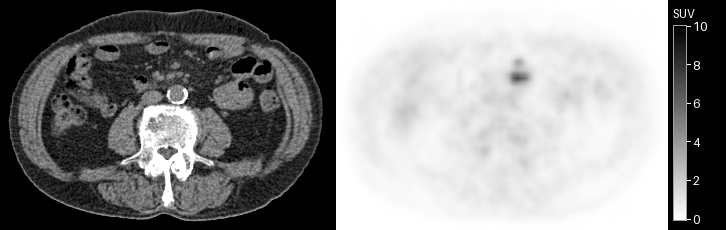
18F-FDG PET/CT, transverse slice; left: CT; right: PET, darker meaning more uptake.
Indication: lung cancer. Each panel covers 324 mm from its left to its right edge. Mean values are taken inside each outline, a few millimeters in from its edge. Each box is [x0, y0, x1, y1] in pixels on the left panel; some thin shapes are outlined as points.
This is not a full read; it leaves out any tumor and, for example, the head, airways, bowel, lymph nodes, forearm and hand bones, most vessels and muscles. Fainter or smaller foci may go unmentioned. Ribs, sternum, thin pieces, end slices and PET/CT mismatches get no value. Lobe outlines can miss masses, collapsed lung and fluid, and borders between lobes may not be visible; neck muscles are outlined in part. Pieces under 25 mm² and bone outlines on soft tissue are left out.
Abdominal level.
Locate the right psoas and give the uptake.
At [109, 108, 136, 153]; SUVmean 1.0.
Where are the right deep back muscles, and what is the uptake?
At [100, 169, 162, 210]; SUVmean 0.7.
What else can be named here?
Inferior vena cava: [141, 89, 160, 104]
Left psoas: [201, 109, 228, 155]; SUVmean 1.0
Aorta: [166, 85, 187, 102]; SUVmean 1.7
Left deep back muscles: [175, 171, 230, 212]; SUVmean 0.8
Vertebrae (parts of two levels): outline 149,106 173,106 190,111 196,122 191,148 195,154 213,163 194,161 185,178 183,166 174,159 168,166 171,201 167,205 163,201 165,169 159,159 151,165 148,173 136,161 121,164 140,150 141,120 and [152, 162, 162, 175] and [171, 162, 184, 178]; SUVmean 1.4
There is increased uptake outside the named organs at [175, 72, 191, 82] (peak SUV 7.3 in this picture).